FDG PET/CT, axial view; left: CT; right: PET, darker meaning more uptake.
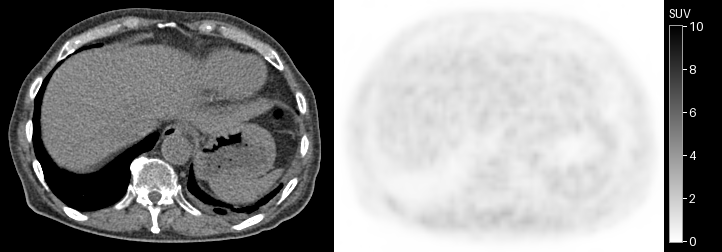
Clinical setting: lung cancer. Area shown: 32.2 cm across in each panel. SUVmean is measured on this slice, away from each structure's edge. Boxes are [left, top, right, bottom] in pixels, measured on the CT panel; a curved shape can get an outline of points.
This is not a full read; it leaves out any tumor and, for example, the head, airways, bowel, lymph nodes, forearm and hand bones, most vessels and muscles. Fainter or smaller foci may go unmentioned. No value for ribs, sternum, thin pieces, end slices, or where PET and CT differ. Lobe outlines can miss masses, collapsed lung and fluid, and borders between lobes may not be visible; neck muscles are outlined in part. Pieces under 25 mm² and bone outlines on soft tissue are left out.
Lower chest and upper abdomen.
Liver [40, 47, 265, 169]: SUVmean 1.3. The left lower lobe is at [188, 167, 214, 204] and [259, 185, 281, 204] and [233, 207, 256, 212]. Right lower lobe, outline 49,74 39,103 39,139 45,153 62,170 76,174 95,173 146,137 156,134 153,146 134,156 128,165 124,193 107,206 93,210 76,209 60,199 46,181 34,149 32,119 37,94, SUVmean 0.5, well below the liver. Spleen [209, 170, 281, 201]: SUVmean 1.4, similar to the liver. Stomach [217, 123, 275, 178]: SUVmean 0.8, below the liver. The myocardium is at [225, 57, 267, 99]. The left ventricle is at [242, 63, 259, 84]. The right ventricle is at [197, 50, 244, 89], SUVmean 0.9, below the liver. Aorta [162, 136, 192, 164]: SUVmean 1.1, below the liver. The inferior vena cava is at [119, 122, 153, 144], SUVmean 0.9, below the liver. Left deep back muscles [159, 210, 213, 232]: SUVmean 1.7. Right deep back muscles [102, 208, 150, 227]: SUVmean 1.6. The vertebrae (parts of two levels) are at [133, 157, 176, 204] and [148, 207, 159, 232], SUVmean 1.3. The right ribs are at [57, 42, 73, 61] and [29, 78, 41, 98] and [26, 120, 32, 141] and [34, 160, 48, 190] and [116, 186, 134, 208] and [64, 208, 87, 219]. Left ribs: [265, 51, 282, 69] and [296, 93, 305, 113] and [300, 137, 307, 156] and [277, 179, 296, 204] and [175, 187, 199, 215] and [233, 214, 262, 229].